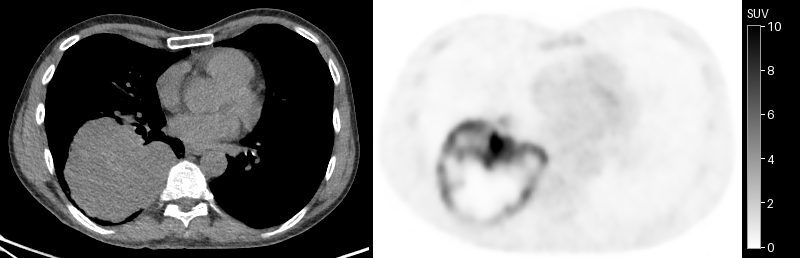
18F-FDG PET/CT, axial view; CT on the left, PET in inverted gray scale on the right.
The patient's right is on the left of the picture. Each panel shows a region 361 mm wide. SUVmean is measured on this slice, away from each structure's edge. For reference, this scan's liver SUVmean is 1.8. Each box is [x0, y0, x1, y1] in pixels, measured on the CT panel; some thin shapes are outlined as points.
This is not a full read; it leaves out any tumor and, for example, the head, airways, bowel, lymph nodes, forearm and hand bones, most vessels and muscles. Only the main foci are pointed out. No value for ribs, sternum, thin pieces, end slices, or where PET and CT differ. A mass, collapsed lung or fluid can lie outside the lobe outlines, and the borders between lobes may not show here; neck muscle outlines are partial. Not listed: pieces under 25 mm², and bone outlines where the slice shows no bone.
The slice passes through the chest.
[{"structure": "left lower lobe", "location": "[210, 117, 332, 227]", "uptake": "SUVmean 0.5, well below the liver"}, {"structure": "right lower lobe", "location": "[45, 82, 115, 186] and [145, 111, 164, 135] and [166, 136, 183, 156]", "uptake": "SUVmean 0.3, well below the liver"}, {"structure": "right middle lobe", "location": "[53, 34, 171, 115]", "uptake": "SUVmean 0.4, well below the liver"}, {"structure": "left upper lobe", "location": "[216, 25, 332, 130]", "uptake": "SUVmean 0.4, well below the liver"}, {"structure": "right upper lobe", "location": "[161, 50, 188, 62]"}, {"structure": "myocardium", "location": "[226, 84, 262, 122]", "uptake": "SUVmean 1.7, similar to the liver"}, {"structure": "left atrium", "location": "[170, 109, 238, 146]", "uptake": "SUVmean 1.6, similar to the liver"}, {"structure": "right atrium", "location": "[155, 65, 182, 106]", "uptake": "SUVmean 1.3, below the liver"}, {"structure": "left ventricle", "location": "[221, 90, 232, 106]"}, {"structure": "right ventricle", "location": "[204, 50, 254, 84]", "uptake": "SUVmean 1.4, below the liver"}, {"structure": "aorta", "location": "[184, 77, 217, 112] and [201, 151, 226, 176]", "uptake": "SUVmean 1.6, similar to the liver"}, {"structure": "left deep back muscles", "location": "[191, 219, 239, 239]", "uptake": "SUVmean 0.7"}, {"structure": "right deep back muscles", "location": "[134, 219, 182, 237]", "uptake": "SUVmean 0.7"}, {"structure": "sternum", "location": "[167, 34, 214, 49]"}, {"structure": "vertebra", "location": "[164, 162, 207, 199] and [164, 208, 206, 224]", "uptake": "SUVmean 1.5"}, {"structure": "right ribs", "location": "[59, 36, 76, 50] and [43, 66, 53, 85] and [36, 106, 43, 124] and [45, 150, 53, 174] and [70, 208, 113, 233]"}, {"structure": "left ribs", "location": "[298, 29, 318, 43] and [329, 62, 339, 85] and [333, 111, 339, 132] and [325, 159, 334, 180] and [206, 193, 211, 203] and [262, 211, 303, 236]"}]
Increased uptake in the chest, right of the midline, next to the right lower lobe covers [63, 117, 176, 215] (peak above SUV 10, the top of the scale).